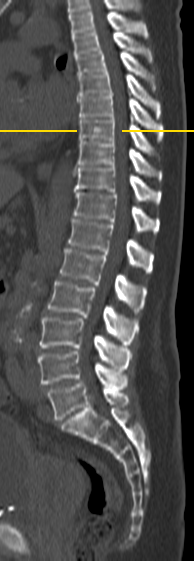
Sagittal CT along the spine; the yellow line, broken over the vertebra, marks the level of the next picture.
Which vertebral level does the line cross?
Level: T8.
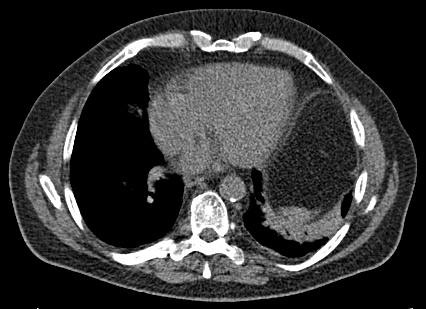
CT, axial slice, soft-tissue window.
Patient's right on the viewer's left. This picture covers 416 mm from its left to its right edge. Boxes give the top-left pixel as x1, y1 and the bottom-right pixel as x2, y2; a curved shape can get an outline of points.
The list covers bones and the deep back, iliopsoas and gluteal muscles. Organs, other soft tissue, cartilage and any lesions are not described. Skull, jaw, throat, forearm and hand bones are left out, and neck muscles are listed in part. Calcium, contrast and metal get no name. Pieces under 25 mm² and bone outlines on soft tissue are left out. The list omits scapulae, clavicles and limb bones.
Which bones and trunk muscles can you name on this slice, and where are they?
Structures:
- Part of T7: x1=204 y1=264 x2=209 y2=277
- T8 vertebra: x1=170 y1=192 x2=243 y2=263
- Left 5th rib: x1=303 y1=51 x2=331 y2=82
- Left 6th rib: x1=350 y1=111 x2=363 y2=147
- Left 7th rib: x1=355 y1=174 x2=365 y2=202
- Left 8th rib: outline 346,225 339,243 314,263 297,270 278,266 303,264 325,247
- Right 5th rib: outline 138,40 142,40 142,47 134,55 127,56 102,78 93,81 96,74 110,60
- Right 6th rib: x1=64 y1=122 x2=75 y2=159
- Right 7th rib: x1=66 y1=188 x2=83 y2=230
- Right 8th rib: x1=115 y1=238 x2=174 y2=263
- Sternum: x1=210 y1=40 x2=232 y2=50
- Left deep back muscles: x1=212 y1=256 x2=260 y2=279
- Right deep back muscles: x1=155 y1=254 x2=202 y2=275